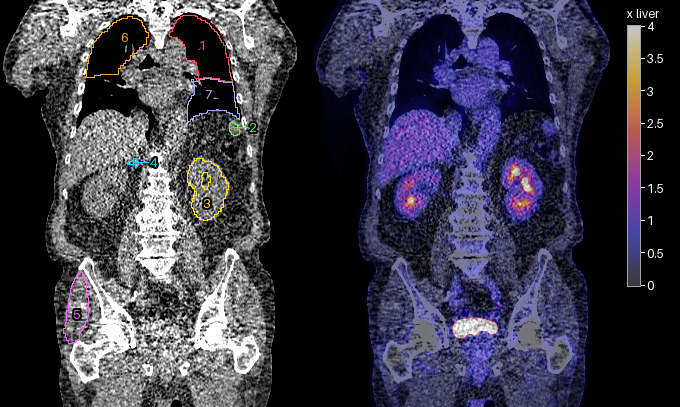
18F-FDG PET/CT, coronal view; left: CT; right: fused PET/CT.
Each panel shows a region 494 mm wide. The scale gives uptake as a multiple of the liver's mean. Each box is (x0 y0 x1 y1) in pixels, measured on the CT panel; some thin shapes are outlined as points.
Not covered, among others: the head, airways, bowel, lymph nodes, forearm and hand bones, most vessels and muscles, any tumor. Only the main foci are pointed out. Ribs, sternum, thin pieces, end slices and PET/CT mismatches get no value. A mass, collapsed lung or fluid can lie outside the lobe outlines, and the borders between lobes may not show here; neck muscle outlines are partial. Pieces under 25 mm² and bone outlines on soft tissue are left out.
The plane lies in the middle of the trunk.
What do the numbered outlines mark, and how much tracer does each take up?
1: left upper lobe, mean uptake 0.2 times the liver's
2: spleen, mean uptake 0.8 times the liver's
3: left kidney, mean uptake 1.8 times the liver's
4: right adrenal gland
5: right gluteus medius, mean uptake 0.3 times the liver's
6: right upper lobe, mean uptake 0.2 times the liver's
7: left lower lobe, mean uptake 0.3 times the liver's
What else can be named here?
Urinary bladder: (143 321 180 337); peak above 4 times the liver's mean, the top of the scale
Right kidney: (81 170 126 219); mean uptake 1.5 times the liver's
Liver: (66 111 143 188); here 1.1 times the whole liver's mean
Right lower lobe: (77 89 136 125) and (147 113 151 128); mean uptake 0.3 times the liver's
Right middle lobe: (84 75 122 93); mean uptake 0.3 times the liver's
Left atrium: (141 78 171 103); mean uptake 0.9 times the liver's
Aorta: (162 108 186 163) and (165 41 184 71); mean uptake 0.9 times the liver's
Left iliac vein: (172 278 187 296); mean uptake 0.9 times the liver's
Right iliac vein: (136 275 145 304)
Inferior vena cava: (133 111 148 141); mean uptake 0.7 times the liver's
Portal and splenic vein: (201 142 205 145)
Pulmonary artery: (125 69 140 77) and (186 63 197 72); mean uptake 0.8 times the liver's
Left gluteus medius: (231 261 260 331); mean uptake 0.3 times the liver's
Left gluteus minimus: (223 285 240 333); mean uptake 0.3 times the liver's
Right gluteus minimus: outline 88,283 92,285 97,294 98,302 100,303 100,318 93,331 83,340 80,340 80,335 87,330 91,321 91,300 87,292; mean uptake 0.3 times the liver's
Left iliopsoas: outline 176,201 179,201 182,206 198,242 201,279 204,280 218,262 223,262 224,265 224,271 220,279 204,298 201,298 198,293 200,280 190,280 179,261 177,239 180,231 176,224 178,217 174,207; mean uptake 0.3 times the liver's
Right iliopsoas: (96 212 138 305); mean uptake 0.2 times the liver's
Left ilium and acetabulum: outline 229,247 234,250 238,258 233,262 223,291 222,309 226,318 226,325 201,331 200,334 214,347 210,350 202,347 196,349 194,347 194,335 197,318 203,302 211,291 215,289 226,270 224,253; mean uptake 0.4 times the liver's
Left inferior pubic (ischiopubic) ramus: (179 362 189 375)
Right ilium and acetabulum: outline 84,258 91,259 93,273 98,283 117,305 123,307 129,316 135,343 134,347 127,347 122,350 128,340 127,335 113,327 101,327 101,306 98,296 85,272 79,268; mean uptake 0.4 times the liver's
Right inferior pubic (ischiopubic) ramus: (142 365 152 375)
Left femur: (205 322 258 372); mean uptake 0.1 times the liver's
Right femur: (69 324 123 383); mean uptake 0.2 times the liver's
Left scapula: outline 245,0 256,0 243,15 243,30 253,40 253,46 248,49 244,44 241,20 234,12 230,11 230,9 239,7; mean uptake 0.3 times the liver's
Right scapula: outline 46,0 66,0 69,7 80,12 92,11 78,20 72,36 62,36 60,26 68,21 68,10 61,3 48,2; mean uptake 0.4 times the liver's
Vertebrae (parts of 9 levels): (133 0 153 9) and (162 1 171 9) and (145 9 171 30) and (151 32 166 44) and (153 164 165 172) and (147 177 168 194) and (141 198 170 216) and (138 217 173 235) and (141 237 173 257) and (143 258 172 277); mean uptake 0.4 times the liver's
Right ribs: (140 13 146 18) and (99 22 107 28) and (88 40 92 46) and (82 53 87 60) and (80 67 84 75) and (78 82 83 93) and (74 102 81 113) and (71 126 75 137) and (66 154 69 163) and (63 189 65 198)
Left ribs: (174 9 189 15) and (191 9 209 18) and (218 26 223 34) and (226 42 231 49) and (230 57 234 65) and (233 73 238 81) and (236 94 241 103) and (241 117 245 128) and (247 145 251 156) and (250 183 253 191)
On PET there is increased uptake at (195 165 207 181), (199 199 217 210) and (207 177 220 192), in or next to the left kidney (brightest of these: peak above 4 times the liver's mean, the top of the scale). Increased uptake in or close to the right kidney lies at (92 180 98 188) and (92 196 101 207); highest among them: peak above 4 times the liver's mean, the top of the scale.